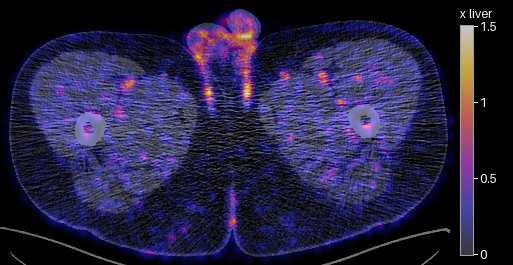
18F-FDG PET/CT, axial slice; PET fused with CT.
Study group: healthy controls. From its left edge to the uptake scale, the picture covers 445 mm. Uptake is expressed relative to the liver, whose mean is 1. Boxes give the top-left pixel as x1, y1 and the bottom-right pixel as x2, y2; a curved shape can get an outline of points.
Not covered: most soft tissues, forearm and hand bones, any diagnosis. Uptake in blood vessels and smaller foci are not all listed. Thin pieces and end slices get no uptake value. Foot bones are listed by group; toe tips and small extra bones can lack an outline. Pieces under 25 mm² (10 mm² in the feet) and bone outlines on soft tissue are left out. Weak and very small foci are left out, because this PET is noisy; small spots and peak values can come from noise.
Thighs.
The left gluteus maximus is at x1=334 y1=156 x2=384 y2=201, mean uptake 0.2 times the liver's. The right gluteus maximus is at x1=77 y1=168 x2=128 y2=209, mean uptake 0.2 times the liver's. Left femur x1=348 y1=104 x2=380 y2=138: mean uptake 0.3 times the liver's. The right femur is at x1=74 y1=112 x2=105 y2=145, mean uptake 0.3 times the liver's.
There is a focus of increased uptake between the thighs (peak over 1.5 x liver, where the scale ends), at x1=243 y1=82 x2=251 y2=98. There is a focus of increased uptake between the thighs (peak over 1.5 x liver, where the scale ends), at x1=215 y1=29 x2=255 y2=65. A focus of increased uptake lies between the thighs, at x1=204 y1=87 x2=211 y2=98; peak over 1.5 x liver, where the scale ends.